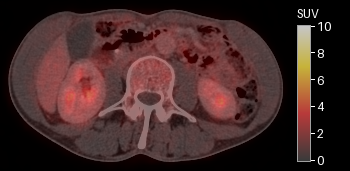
[18F]FDG PET/CT, axial slice; fused image.
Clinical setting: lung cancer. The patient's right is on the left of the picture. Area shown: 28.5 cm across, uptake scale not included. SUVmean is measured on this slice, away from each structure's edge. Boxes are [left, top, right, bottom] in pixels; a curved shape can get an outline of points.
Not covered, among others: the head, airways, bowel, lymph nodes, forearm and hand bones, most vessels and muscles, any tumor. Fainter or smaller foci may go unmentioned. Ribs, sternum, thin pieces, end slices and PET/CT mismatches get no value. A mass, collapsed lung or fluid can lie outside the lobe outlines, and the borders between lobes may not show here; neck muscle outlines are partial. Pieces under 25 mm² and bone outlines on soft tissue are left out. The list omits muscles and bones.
The slice passes through the abdomen.
[{"structure": "gallbladder", "location": "[67, 24, 92, 51]", "uptake": "SUVmean about 0.4"}, {"structure": "left kidney", "location": "[198, 78, 235, 117]", "uptake": "SUVmean about 2.5"}, {"structure": "right kidney", "location": "[58, 60, 104, 122]", "uptake": "SUVmean about 2.5"}, {"structure": "liver", "location": "[36, 35, 70, 111]", "uptake": "SUVmean about 1.8"}, {"structure": "aorta", "location": "[155, 37, 175, 53]", "uptake": "SUVmean about 1.5"}]